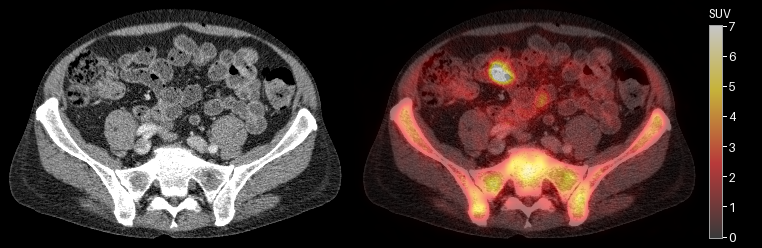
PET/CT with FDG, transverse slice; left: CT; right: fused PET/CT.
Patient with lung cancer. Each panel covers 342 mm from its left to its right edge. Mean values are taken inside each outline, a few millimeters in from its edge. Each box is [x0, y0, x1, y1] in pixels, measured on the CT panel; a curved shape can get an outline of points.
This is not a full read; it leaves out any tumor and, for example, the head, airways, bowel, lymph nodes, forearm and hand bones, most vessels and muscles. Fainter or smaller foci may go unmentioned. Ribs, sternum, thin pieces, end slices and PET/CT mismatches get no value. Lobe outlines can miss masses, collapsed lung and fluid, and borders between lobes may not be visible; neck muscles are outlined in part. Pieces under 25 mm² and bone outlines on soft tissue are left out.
Pelvic level.
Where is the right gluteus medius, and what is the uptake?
Outline 40,135 95,175 109,192 112,202 100,202 46,170 37,150; SUVmean 0.7.
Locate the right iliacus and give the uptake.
Outline 66,121 88,143 113,155 118,161 115,167 86,153 66,128; SUVmean 0.8.
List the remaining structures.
Left iliac artery: [208, 143, 216, 153]
Left gluteus maximus: [239, 195, 278, 217]; SUVmean 0.9
Right iliac vein: [134, 140, 149, 154]
Left iliac vein: [188, 137, 206, 151]
Right ilium: outline 51,97 58,101 59,119 67,133 86,154 112,169 119,185 132,198 135,214 130,225 117,220 113,197 90,164 60,148 37,119 37,109; SUVmean 3.4
Right psoas: [107, 112, 136, 153]; SUVmean 1.0
Left gluteus medius: outline 308,137 312,138 312,151 303,170 259,196 239,199 245,186 262,169 292,152; SUVmean 0.8
Right deep back muscles: [137, 208, 169, 228]; SUVmean 0.8
Sacrum: [116, 147, 232, 222]; SUVmean 4.3
Right iliac artery: [136, 124, 155, 134]
Left deep back muscles: [179, 211, 209, 228]; SUVmean 0.7
Left iliopsoas: [211, 117, 292, 162]; SUVmean 0.9
Left ilium: outline 302,107 306,107 315,120 315,130 311,130 298,145 254,171 236,192 232,219 224,225 217,225 214,200 233,176 234,168 252,163 272,151; SUVmean 3.5
Right gluteus maximus: [76, 197, 110, 219]
There is increased uptake outside the named organs at [135, 62, 159, 83] (peak above SUV 7, the top of the scale).